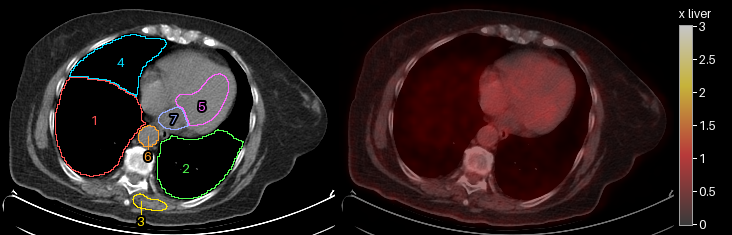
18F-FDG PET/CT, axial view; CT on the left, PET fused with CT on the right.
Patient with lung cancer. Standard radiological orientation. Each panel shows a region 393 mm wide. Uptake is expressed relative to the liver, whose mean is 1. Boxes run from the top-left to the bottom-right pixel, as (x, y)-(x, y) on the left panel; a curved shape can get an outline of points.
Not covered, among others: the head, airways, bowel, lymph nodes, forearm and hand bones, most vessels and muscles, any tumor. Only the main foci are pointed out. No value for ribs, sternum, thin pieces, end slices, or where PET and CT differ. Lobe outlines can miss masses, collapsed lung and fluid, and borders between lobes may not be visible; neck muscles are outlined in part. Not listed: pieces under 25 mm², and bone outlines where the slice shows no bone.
Thoracic level.
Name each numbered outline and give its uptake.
1: right lower lobe, mean uptake 0.4 times the liver's
2: left lower lobe, mean uptake 0.3 times the liver's
3: left deep back muscles, mean uptake 0.3 times the liver's
4: right middle lobe, mean uptake 0.3 times the liver's
5: left ventricle, mean uptake 0.7 times the liver's
6: aorta, mean uptake 0.6 times the liver's
7: left atrium, mean uptake 0.5 times the liver's
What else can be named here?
Left upper lobe: (219, 51)-(252, 140); mean uptake 0.2 times the liver's
Myocardium: outline (216, 67) (227, 69) (235, 79) (232, 103) (224, 118) (215, 127) (206, 132) (192, 131) (189, 126) (203, 125) (219, 113) (229, 92) (229, 81) (224, 74) (218, 72) (209, 76) (197, 90) (191, 93) (178, 92) (205, 71)
Right atrium: (140, 67)-(171, 112); mean uptake 0.7 times the liver's
Right ventricle: (162, 53)-(216, 92); mean uptake 0.5 times the liver's
Right deep back muscles: (91, 186)-(124, 201)
Sternum: (169, 31)-(186, 42)
Vertebrae (parts of three levels): (124, 155)-(151, 175) and (117, 177)-(146, 193) and (141, 180)-(146, 184) and (124, 200)-(128, 204)
Right ribs: (90, 35)-(115, 50) and (66, 58)-(76, 71) and (56, 80)-(63, 95) and (50, 112)-(53, 134) and (61, 163)-(83, 181)
Left ribs: (252, 88)-(257, 103) and (249, 115)-(254, 131) and (232, 150)-(244, 171) and (181, 192)-(214, 206)